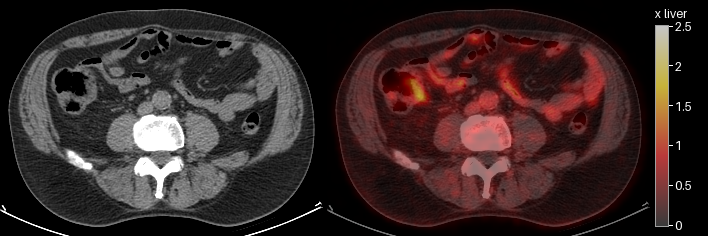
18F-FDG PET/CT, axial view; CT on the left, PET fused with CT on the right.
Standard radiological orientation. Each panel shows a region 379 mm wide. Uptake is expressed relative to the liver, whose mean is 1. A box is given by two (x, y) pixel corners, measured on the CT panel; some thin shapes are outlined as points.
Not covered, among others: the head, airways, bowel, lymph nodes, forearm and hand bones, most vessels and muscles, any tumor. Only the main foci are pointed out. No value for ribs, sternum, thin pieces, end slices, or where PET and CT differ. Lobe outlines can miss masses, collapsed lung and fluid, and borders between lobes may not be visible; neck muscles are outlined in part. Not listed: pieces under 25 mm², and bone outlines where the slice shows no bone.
Lower abdomen, at the iliac crests.
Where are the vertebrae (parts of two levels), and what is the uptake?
At (134, 116)-(183, 150) and (135, 158)-(146, 172) and outline (172, 161) (176, 162) (179, 168) (163, 178) (161, 196) (157, 197) (156, 178) (150, 173) (140, 173) (147, 162) (161, 170); mean uptake 0.6 times the liver's.
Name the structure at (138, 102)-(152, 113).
Inferior vena cava.
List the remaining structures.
Aorta: (152, 91)-(171, 108); mean uptake 0.8 times the liver's
Left psoas: (186, 114)-(216, 151); mean uptake 0.3 times the liver's
Right psoas: (108, 115)-(133, 150); mean uptake 0.5 times the liver's
Right deep back muscles: (99, 169)-(153, 206); mean uptake 0.4 times the liver's
Left deep back muscles: (167, 167)-(224, 206); mean uptake 0.3 times the liver's
Right ilium: (68, 152)-(91, 169)